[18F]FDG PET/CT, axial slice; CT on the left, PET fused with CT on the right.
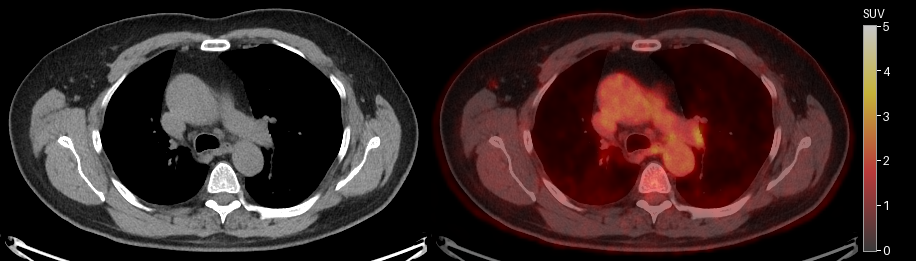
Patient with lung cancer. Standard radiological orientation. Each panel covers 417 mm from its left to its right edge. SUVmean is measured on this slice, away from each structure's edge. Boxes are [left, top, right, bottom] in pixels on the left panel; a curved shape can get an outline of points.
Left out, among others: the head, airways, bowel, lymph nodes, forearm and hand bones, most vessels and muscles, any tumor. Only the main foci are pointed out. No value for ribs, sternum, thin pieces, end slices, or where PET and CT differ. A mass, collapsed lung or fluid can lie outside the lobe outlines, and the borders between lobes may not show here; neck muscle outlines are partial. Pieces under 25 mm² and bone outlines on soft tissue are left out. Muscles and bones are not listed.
Thoracic level.
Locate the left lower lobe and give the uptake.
At [245, 150, 323, 206]; SUVmean about 0.8.
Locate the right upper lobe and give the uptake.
At [101, 50, 207, 205]; SUVmean about 0.6.
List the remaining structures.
Aorta: [168, 76, 215, 123] and [232, 141, 263, 175]; SUVmean about 2.1
Left upper lobe: [222, 44, 341, 174]; SUVmean about 0.5
Pulmonary artery: [222, 101, 265, 143]; SUVmean about 1.9